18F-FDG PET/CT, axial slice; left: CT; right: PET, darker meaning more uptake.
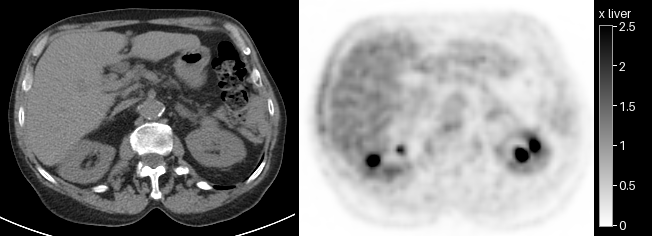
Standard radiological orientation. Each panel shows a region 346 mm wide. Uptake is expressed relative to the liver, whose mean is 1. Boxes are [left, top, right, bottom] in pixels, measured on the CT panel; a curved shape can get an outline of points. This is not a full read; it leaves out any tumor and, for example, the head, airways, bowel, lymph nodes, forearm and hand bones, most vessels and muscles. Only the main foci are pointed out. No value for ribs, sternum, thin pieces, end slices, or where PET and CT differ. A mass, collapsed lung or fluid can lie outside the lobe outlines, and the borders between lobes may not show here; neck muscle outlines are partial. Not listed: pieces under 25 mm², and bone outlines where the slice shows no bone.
Abdomen.
| Structure | Location | Uptake |
|---|---|---|
| left adrenal gland | [175, 104, 193, 120] | - |
| left kidney | [186, 126, 245, 166] | - |
| right kidney | [58, 140, 115, 183] | mean uptake 1.6 times the liver's |
| liver | [26, 30, 128, 166] and [131, 31, 199, 61] | here 1.0 times the whole liver's mean |
| pancreas | [202, 116, 217, 125] | - |
| spleen | [244, 95, 264, 127] | mean uptake 0.6 times the liver's |
| stomach | [175, 47, 209, 88] | mean uptake 0.7 times the liver's |
| aorta | [140, 99, 163, 119] | mean uptake 0.7 times the liver's |
| inferior vena cava | [114, 100, 131, 112] | - |
| portal and splenic vein | [105, 80, 126, 89] | - |
| left deep back muscles | [162, 177, 220, 212] | mean uptake 0.3 times the liver's |
| right deep back muscles | [86, 179, 147, 212] | mean uptake 0.4 times the liver's |
| left psoas | [174, 141, 181, 156] | - |
| right psoas | [120, 139, 130, 159] | - |
| vertebrae (parts of two levels) | [130, 124, 167, 153] and [154, 144, 171, 153] and [136, 162, 141, 174] and [141, 167, 164, 197] and [176, 168, 187, 173] | - |
| right ribs | [22, 81, 28, 89] and [19, 107, 22, 124] and [38, 168, 54, 182] and [93, 186, 106, 191] | - |
| left ribs | [254, 75, 261, 85] and [268, 100, 273, 114] and [248, 162, 264, 181] and [197, 182, 211, 189] | - |
Increased uptake in or close to the left kidney lies at [216, 148, 229, 162] and [230, 138, 241, 152]; highest among them: peak above 2.5 times the liver's mean, the top of the scale. Increased uptake in or close to the right kidney lies at [67, 154, 80, 167] and [99, 148, 103, 151]; brightest of these: peak above 2.5 times the liver's mean, the top of the scale.